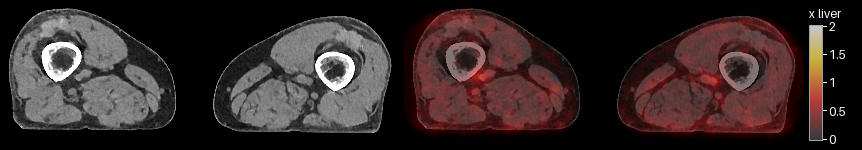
PET/CT with FDG, transverse slice; CT on the left, PET fused with CT on the right.
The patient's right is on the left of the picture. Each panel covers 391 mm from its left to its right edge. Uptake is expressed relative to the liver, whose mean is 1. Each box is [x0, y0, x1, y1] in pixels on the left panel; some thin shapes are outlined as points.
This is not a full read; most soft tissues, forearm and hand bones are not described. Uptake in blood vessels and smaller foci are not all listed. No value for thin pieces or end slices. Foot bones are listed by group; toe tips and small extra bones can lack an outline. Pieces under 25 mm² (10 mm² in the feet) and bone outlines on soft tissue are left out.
Thigh level.
Structures:
- Left femur: [316, 51, 354, 90]; mean uptake 0.1 times the liver's
- Right femur: [42, 40, 81, 79]; mean uptake 0.1 times the liver's